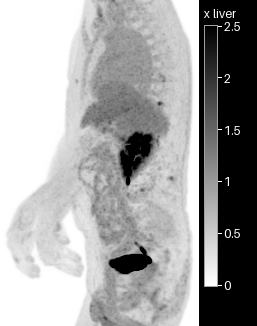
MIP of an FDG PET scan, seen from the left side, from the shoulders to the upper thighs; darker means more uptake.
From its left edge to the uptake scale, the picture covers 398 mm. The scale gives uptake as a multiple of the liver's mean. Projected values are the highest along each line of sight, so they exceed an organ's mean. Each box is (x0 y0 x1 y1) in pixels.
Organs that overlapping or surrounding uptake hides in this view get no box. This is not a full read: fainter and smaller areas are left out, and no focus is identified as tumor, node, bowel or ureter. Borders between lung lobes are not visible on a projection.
Liver (76 81 169 154): projected value about 1.2 x the liver's mean. Urinary bladder (103 252 152 274): peak above 2.5 times the liver's mean, the top of the scale. Kidney region, (115 126 157 183), peak above 2.5 times the liver's mean, the top of the scale.
Further areas of uptake project over the abdomen or pelvis at (125 176 130 185) and (138 245 146 254); highest among them: peak above 2.5 times the liver's mean, the top of the scale.